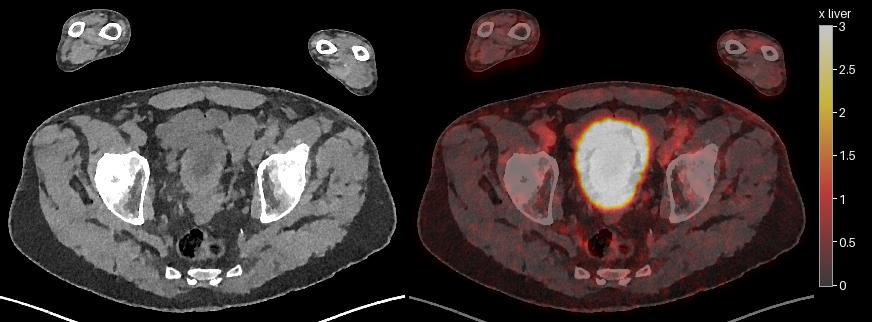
[18F]FDG PET/CT, transverse slice; left: CT; right: fused PET/CT.
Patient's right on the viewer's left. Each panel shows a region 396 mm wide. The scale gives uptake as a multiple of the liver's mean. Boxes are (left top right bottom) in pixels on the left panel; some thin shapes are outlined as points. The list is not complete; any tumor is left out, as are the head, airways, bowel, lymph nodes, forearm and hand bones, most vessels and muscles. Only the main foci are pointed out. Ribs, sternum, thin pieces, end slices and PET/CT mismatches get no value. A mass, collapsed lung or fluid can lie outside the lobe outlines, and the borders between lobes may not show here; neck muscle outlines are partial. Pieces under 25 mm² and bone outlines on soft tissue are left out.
The slice passes through the pelvis.
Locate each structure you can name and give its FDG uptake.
Urinary bladder, (178 130 226 192), peak above 3 times the liver's mean, the top of the scale. Left external iliac or femoral artery at (265 123 278 141). The right external iliac or femoral artery is at (122 122 135 133). Left external iliac or femoral vein (250 136 269 164): mean uptake 0.7 times the liver's. Right external iliac or femoral vein at (131 128 145 146). The left gluteus maximus is at outline 353,211 344,235 333,246 265,283 256,286 239,283 254,260 283,234, mean uptake 0.2 times the liver's. Right gluteus maximus, outline 48,207 92,223 138,248 161,271 165,289 161,292 146,289 71,249 49,226, mean uptake 0.2 times the liver's. Left gluteus medius, (310 150 362 216), mean uptake 0.2 times the liver's. The right gluteus medius is at (37 148 87 216), mean uptake 0.2 times the liver's. The left gluteus minimus is at outline 327,143 333,145 329,172 309,206 291,215 313,175 319,148, mean uptake 0.2 times the liver's. Right gluteus minimus outline 71,150 78,153 82,170 93,183 107,210 96,206 77,181 69,166 68,153: mean uptake 0.2 times the liver's. The left iliopsoas is at (270 120 320 150), mean uptake 0.2 times the liver's. Right iliopsoas, (83 120 130 152), mean uptake 0.2 times the liver's. Left ilium and acetabulum (257 143 309 222): mean uptake 0.3 times the liver's. The right ilium and acetabulum are at (96 151 149 224), mean uptake 0.3 times the liver's. Sacrum (186 268 221 284) and (165 268 179 278) and (226 265 241 276): mean uptake 0.5 times the liver's.
Increased uptake in or close to the urinary bladder lies at (167 119 239 208); peak above 3 times the liver's mean, the top of the scale. The bladder's area of uptake on PET is larger than its outline on the CT.